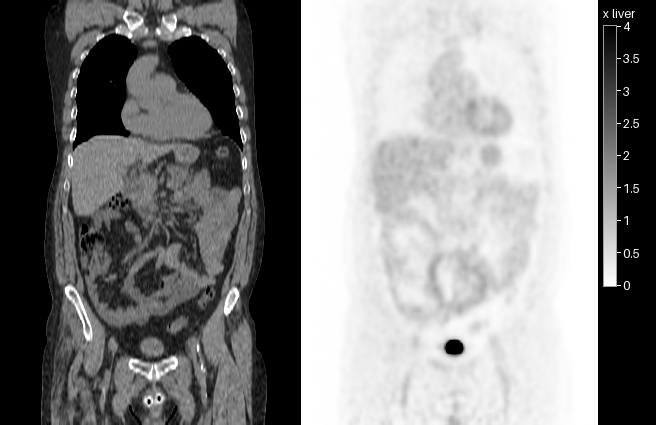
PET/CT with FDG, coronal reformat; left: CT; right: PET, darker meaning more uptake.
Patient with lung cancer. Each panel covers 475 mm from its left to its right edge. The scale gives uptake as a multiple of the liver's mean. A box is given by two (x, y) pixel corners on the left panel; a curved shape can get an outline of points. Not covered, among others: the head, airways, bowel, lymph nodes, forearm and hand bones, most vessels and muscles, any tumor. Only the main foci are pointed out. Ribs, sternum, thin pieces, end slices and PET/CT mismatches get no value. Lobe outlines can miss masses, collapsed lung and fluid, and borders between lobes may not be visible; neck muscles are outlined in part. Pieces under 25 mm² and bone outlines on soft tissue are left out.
The plane lies in the middle of the trunk.
Structures:
Urinary bladder: (140, 337)-(162, 355); peak over 4 x liver, where the scale ends
Liver: (72, 137)-(179, 215); here 1.0 times the whole liver's mean
Right middle lobe: (75, 97)-(128, 143); mean uptake 0.2 times the liver's
Left upper lobe: (169, 37)-(242, 146); mean uptake 0.2 times the liver's
Right upper lobe: (76, 34)-(135, 105); mean uptake 0.3 times the liver's
Pancreas: (132, 181)-(154, 218) and (168, 166)-(191, 186); mean uptake 0.7 times the liver's
Stomach: (173, 144)-(199, 165); mean uptake 1.0 times the liver's
Myocardium: (159, 94)-(212, 140); mean uptake 1.1 times the liver's
Right atrium: (119, 97)-(150, 136); mean uptake 0.8 times the liver's
Left ventricle: (173, 100)-(206, 133); mean uptake 0.9 times the liver's
Right ventricle: (148, 112)-(169, 140); mean uptake 0.8 times the liver's
Aorta: (127, 56)-(158, 108); mean uptake 0.8 times the liver's
Left external iliac or femoral artery: outline (192, 337) (195, 337) (195, 340) (198, 341) (203, 365) (205, 366) (205, 374) (203, 374) (203, 372) (201, 371) (201, 359) (199, 353) (195, 349) (194, 344) (192, 343)
Right external iliac or femoral artery: (109, 337)-(113, 346)
Left external iliac or femoral vein: (188, 344)-(199, 371)
Right external iliac or femoral vein: (111, 341)-(117, 355)
Portal and splenic vein: (138, 175)-(156, 190) and (167, 181)-(172, 186) and (121, 169)-(125, 174)
Main pulmonary artery: (153, 75)-(175, 99); mean uptake 0.8 times the liver's
Right gluteus minimus: (69, 306)-(80, 336)
Left iliopsoas: (203, 300)-(224, 365); mean uptake 0.3 times the liver's
Right iliopsoas: (83, 309)-(106, 377); mean uptake 0.4 times the liver's
Left pubic bone: (154, 356)-(177, 377); mean uptake 0.5 times the liver's
Left ilium: (225, 287)-(238, 315); mean uptake 0.4 times the liver's
Right ilium: outline (68, 284) (71, 284) (74, 290) (77, 291) (82, 303) (90, 325) (90, 340) (86, 340) (83, 322) (78, 315) (78, 309) (65, 293) (65, 287); mean uptake 0.4 times the liver's
Right pubic bone: (129, 359)-(152, 377); mean uptake 0.7 times the liver's
Left clavicle: (163, 16)-(175, 33); mean uptake 0.6 times the liver's
Right clavicle: (124, 12)-(142, 30); mean uptake 0.6 times the liver's
Sternum: (157, 31)-(160, 33)
Right ribs: (97, 34)-(103, 40) and (81, 53)-(87, 58) and (73, 69)-(78, 77) and (71, 87)-(76, 96) and (72, 109)-(77, 118) and (70, 128)-(75, 140) and (68, 156)-(71, 168) and (64, 178)-(68, 190)
Left ribs: (201, 34)-(207, 40) and (218, 50)-(224, 55) and (228, 66)-(234, 74) and (233, 87)-(238, 96) and (236, 106)-(242, 118) and (240, 128)-(245, 143) and (242, 159)-(246, 168) and (244, 184)-(249, 193)